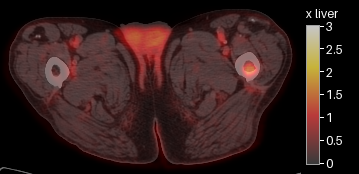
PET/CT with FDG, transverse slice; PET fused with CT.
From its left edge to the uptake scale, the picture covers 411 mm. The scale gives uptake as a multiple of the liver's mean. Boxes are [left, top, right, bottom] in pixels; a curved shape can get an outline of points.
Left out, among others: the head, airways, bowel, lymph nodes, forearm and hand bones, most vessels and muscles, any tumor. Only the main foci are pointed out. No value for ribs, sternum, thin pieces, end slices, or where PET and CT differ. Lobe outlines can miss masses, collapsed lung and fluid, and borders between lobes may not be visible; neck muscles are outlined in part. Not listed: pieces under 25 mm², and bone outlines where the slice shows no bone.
Level of the upper thighs, below the pelvic bones.
Anatomy and uptake:
Left gluteus maximus: [190, 90, 253, 153]; mean uptake 0.2 times the liver's
Right gluteus maximus: [56, 105, 132, 153]; mean uptake 0.2 times the liver's
Left femur: [235, 52, 259, 81]; mean uptake 0.8 times the liver's
Right femur: [45, 56, 68, 87]; mean uptake 0.2 times the liver's